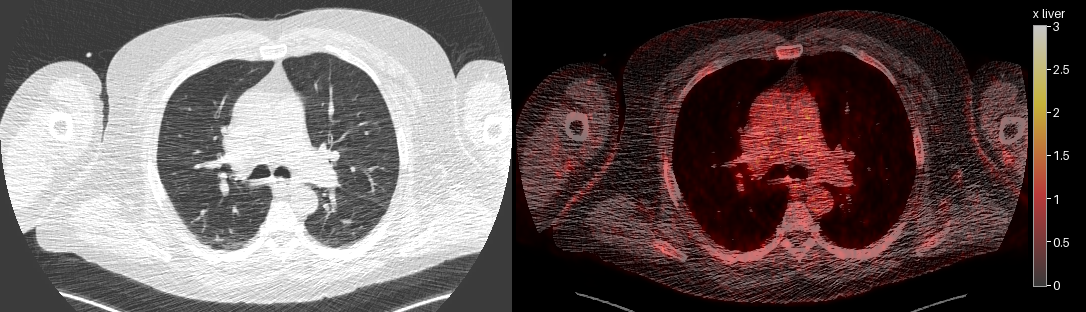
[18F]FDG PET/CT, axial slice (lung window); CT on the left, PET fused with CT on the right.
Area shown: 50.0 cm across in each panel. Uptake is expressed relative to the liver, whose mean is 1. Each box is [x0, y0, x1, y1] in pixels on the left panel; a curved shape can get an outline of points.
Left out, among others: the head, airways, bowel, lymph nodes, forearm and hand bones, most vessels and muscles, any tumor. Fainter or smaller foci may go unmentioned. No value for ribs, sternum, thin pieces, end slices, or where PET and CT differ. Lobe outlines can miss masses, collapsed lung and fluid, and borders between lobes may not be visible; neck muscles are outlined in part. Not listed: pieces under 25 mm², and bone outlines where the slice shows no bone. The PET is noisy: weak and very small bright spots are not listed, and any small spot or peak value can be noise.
Thoracic level.
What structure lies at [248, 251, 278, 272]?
Right paraspinal muscles, about 0.4 x liver.
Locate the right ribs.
At [165, 65, 197, 96] and [147, 163, 164, 206] and outline 262,228 266,231 265,239 258,248 242,259 211,260 200,255 225,255 245,249 259,238.
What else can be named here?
Sternum: [260, 44, 286, 58]
Left humerus: [482, 116, 511, 144]; about 0.2 x liver
Left scapula: outline 431,225 433,230 426,241 405,255 400,253 401,249 426,231
Left paraspinal muscles: [289, 250, 321, 272]; about 0.4 x liver
Right scapula: [139, 240, 170, 260]
Vertebrae (parts of two levels): [266, 202, 296, 232] and [266, 239, 276, 246] and [287, 239, 297, 245] and [268, 243, 297, 260]; about 0.8 x liver
Right humerus: [48, 112, 72, 141]; about 0.2 x liver
Upper lobe of the right lung: [156, 61, 272, 249]; about 0.2 x liver
Lower lobe of the left lung: [304, 186, 384, 248]; about 0.3 x liver
Upper lobe of the left lung: [279, 53, 397, 208]; about 0.2 x liver
Aorta: [236, 100, 269, 126] and [290, 187, 315, 214]; about 0.9 x liver
Left ribs: [352, 59, 378, 83] and [398, 130, 407, 162] and outline 383,225 382,234 371,247 348,258 323,258 303,245 297,236 297,228 301,226 304,237 316,246 337,251 350,250 366,244
Lower lobe of the right lung: [265, 192, 271, 201]
Pulmonary artery: [268, 94, 328, 178]; about 1.0 x liver